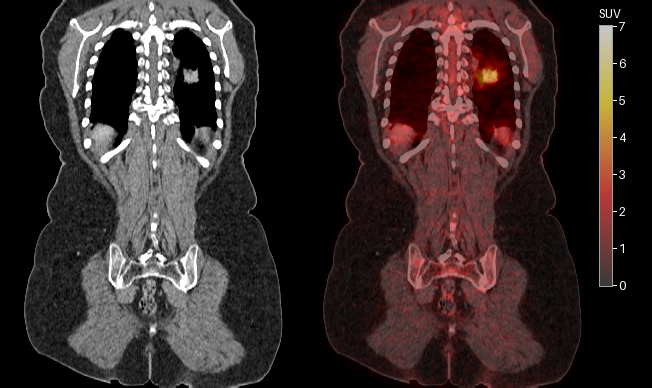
[18F]FDG PET/CT, coronal reformat; CT on the left, PET fused with CT on the right.
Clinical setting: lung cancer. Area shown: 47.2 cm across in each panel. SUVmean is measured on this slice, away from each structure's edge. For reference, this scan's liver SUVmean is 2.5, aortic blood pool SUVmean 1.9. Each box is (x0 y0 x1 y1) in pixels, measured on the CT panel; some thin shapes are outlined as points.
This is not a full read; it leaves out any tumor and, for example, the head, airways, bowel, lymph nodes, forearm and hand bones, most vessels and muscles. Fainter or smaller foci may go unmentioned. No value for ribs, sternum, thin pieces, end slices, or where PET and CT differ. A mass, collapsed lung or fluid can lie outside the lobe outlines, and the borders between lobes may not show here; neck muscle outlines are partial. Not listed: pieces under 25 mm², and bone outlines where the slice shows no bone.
The plane lies in the back part of the trunk.
| Structure | Location | Uptake |
|---|---|---|
| liver | (90 124 116 145) | - |
| left lower lobe | (173 66 216 140) and (172 45 198 63) | SUVmean about 0.9, well below the liver |
| right lower lobe | (89 39 136 134) | SUVmean about 0.8, well below the liver |
| left upper lobe | (173 28 212 66) | SUVmean about 0.7, well below the liver |
| right upper lobe | (100 28 132 53) | - |
| spleen | (195 127 210 143) | - |
| aorta | (173 56 179 70) | - |
| left deep back muscles | (156 120 194 256) and (154 0 172 23) | SUVmean about 0.9 |
| right deep back muscles | (112 114 150 256) and (131 0 148 27) | SUVmean about 0.9 |
| left gluteus maximus | (167 259 238 370) | SUVmean about 0.7 |
| right gluteus maximus | (71 253 132 365) | SUVmean about 0.6 |
| left gluteus medius | (198 251 207 265) | - |
| left ilium | (181 244 197 291) | SUVmean about 1.5 |
| right ilium | (108 244 124 288) | SUVmean about 1.4 |
| sacrum and coccyx | (120 249 182 288) and (157 253 165 260) and (149 326 154 333) | SUVmean about 1.5 |
| left scapula | outline 205,21 208,22 211,28 215,28 216,30 223,28 228,21 230,22 229,29 221,37 227,60 227,74 225,74 224,70 225,60 220,44 220,37 209,29 | - |
| right scapula | outline 72,19 85,32 91,32 101,22 99,29 92,35 87,36 81,45 77,62 75,79 77,89 75,95 73,95 73,88 76,60 82,34 76,27 72,27 70,23 | - |
| vertebrae (parts of 15 levels) | (149 4 152 10) and (148 15 155 23) and (134 21 142 29) and (145 22 170 35) and (141 34 149 42) and (156 36 163 42) and (145 45 147 55) and (158 47 160 55) and (145 62 148 68) and (158 62 160 70) and (158 73 160 81) and (145 75 147 81) and (143 86 148 95) and (159 86 163 95) and (145 97 146 102) and (136 97 169 121) and (135 118 140 125) and (164 118 171 125) and (151 126 154 138) and (152 144 155 153) and (152 161 156 168) and (153 212 156 216) and (151 223 156 230) and (151 234 157 246) | SUVmean about 1.7 |
| right ribs | (121 21 133 27) and (102 26 111 36) and (133 32 139 38) and (95 43 101 50) and (136 45 142 53) and (89 56 96 63) and (138 56 144 66) and (86 69 92 76) and (138 71 143 80) and (86 82 91 91) and (136 86 141 93) and (133 97 139 108) and (84 99 89 108) and (129 112 136 121) and (82 118 87 126) and (84 139 89 147) and (117 139 128 151) and (100 152 111 162) | - |
| left ribs | (171 21 200 31) and (166 34 172 38) and (203 37 210 46) and (163 45 168 51) and (211 52 215 59) and (162 58 167 66) and (214 66 219 74) and (162 69 168 80) and (215 82 219 91) and (164 84 169 93) and (166 97 172 108) and (215 99 219 110) and (170 112 177 121) and (217 118 222 128) and (177 139 184 147) and (214 141 221 149) and (199 157 208 168) | - |
There is a focus of increased uptake in the chest, left of the midline (peak SUV 4.5 in this picture), at (180 67 197 83).